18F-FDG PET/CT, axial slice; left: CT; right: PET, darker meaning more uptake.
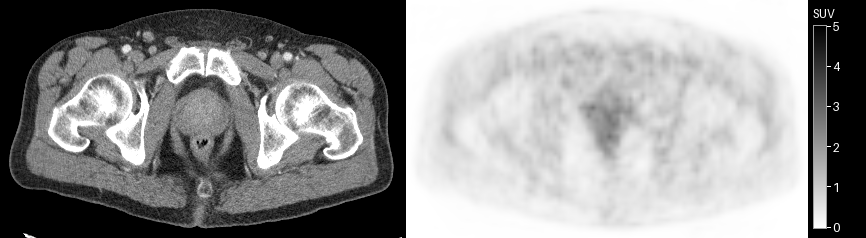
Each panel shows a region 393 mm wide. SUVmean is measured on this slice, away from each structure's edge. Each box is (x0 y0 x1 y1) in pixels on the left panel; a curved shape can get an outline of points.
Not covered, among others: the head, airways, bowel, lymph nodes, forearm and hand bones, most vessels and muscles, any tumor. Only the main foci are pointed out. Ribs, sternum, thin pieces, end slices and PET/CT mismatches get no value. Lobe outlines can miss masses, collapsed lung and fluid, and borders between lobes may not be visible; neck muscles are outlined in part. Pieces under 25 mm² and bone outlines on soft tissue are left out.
Pelvic level.
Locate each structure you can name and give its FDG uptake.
| Structure | Location | Uptake |
|---|---|---|
| left femoral artery | (284 52 291 60) | - |
| right femoral artery | (122 44 130 52) | - |
| left femoral vein | (270 53 283 68) | - |
| right femoral vein | (130 50 143 62) | - |
| left gluteus maximus | (222 156 374 211) | SUVmean 0.6 |
| right gluteus maximus | (31 147 181 206) | SUVmean 0.6 |
| left iliopsoas | (292 59 335 94) | SUVmean 0.9 |
| right iliopsoas | (90 49 120 68) | SUVmean 0.9 |
| left acetabulum and ischium | (258 96 297 168) | SUVmean 0.8 |
| left pubic bone | (205 49 240 85) | SUVmean 1.2 |
| right hip bone around the acetabulum | (107 81 149 165) | SUVmean 0.8 |
| right pubic bone | (167 47 203 83) | SUVmean 1.2 |
| coccyx or lowest sacrum | (201 187 206 195) | - |
| left femur | (275 81 362 159) | SUVmean 0.5 |
| right femur | (48 73 132 151) | SUVmean 0.5 |